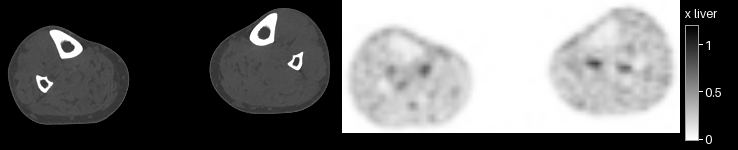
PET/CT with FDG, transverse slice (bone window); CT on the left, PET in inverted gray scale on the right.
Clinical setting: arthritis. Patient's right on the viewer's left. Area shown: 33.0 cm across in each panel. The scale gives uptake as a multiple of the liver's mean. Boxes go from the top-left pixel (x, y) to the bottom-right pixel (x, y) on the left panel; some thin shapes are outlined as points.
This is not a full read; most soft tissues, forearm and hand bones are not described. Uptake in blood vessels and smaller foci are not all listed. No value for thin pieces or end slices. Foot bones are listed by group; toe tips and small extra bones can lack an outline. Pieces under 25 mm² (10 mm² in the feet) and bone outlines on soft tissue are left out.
Lower legs.
[{"structure": "left fibula", "location": "(288, 51) to (304, 70)"}, {"structure": "right fibula", "location": "(34, 74) to (52, 91)"}, {"structure": "left tibia", "location": "(249, 11) to (277, 47)", "uptake": "about 0.1 x liver"}, {"structure": "right tibia", "location": "(50, 28) to (82, 59)", "uptake": "about 0.1 x liver"}]